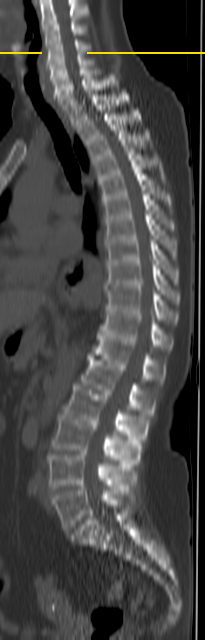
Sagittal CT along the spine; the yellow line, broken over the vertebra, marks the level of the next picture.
The slice is at C4.
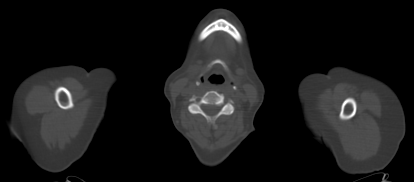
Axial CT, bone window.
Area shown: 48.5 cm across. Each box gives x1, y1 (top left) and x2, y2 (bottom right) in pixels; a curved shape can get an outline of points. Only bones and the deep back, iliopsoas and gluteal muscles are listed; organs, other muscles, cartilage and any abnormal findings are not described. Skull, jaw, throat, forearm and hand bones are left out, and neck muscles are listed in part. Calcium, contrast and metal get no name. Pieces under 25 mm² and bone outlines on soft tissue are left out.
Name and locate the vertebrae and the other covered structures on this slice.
Anatomy:
C4 vertebra: outline 210,91 221,94 223,99 220,104 200,104 198,106 206,115 214,116 223,108 233,109 230,114 220,114 215,119 216,128 202,114 192,113 188,109 194,102 189,101 194,95 203,96
Part of C5: x1=224 y1=101 x2=232 y2=107
Left humerus: x1=340 y1=97 x2=357 y2=119
Right humerus: x1=53 y1=86 x2=72 y2=109